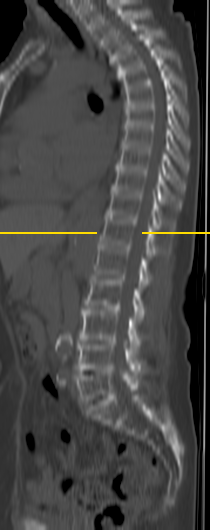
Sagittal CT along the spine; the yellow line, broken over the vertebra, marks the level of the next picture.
Level: T12.
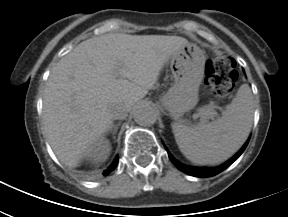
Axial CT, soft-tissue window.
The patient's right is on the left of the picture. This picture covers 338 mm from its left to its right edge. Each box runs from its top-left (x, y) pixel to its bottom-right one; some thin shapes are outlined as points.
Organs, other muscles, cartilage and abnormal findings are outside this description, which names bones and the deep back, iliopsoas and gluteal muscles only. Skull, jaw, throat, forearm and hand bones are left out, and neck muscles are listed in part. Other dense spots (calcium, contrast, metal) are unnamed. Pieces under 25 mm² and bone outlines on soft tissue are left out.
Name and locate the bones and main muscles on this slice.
Part of T11 at (144, 184) to (151, 190). T12 vertebra: (124, 128) to (162, 176). Left 7th rib: (238, 58) to (245, 66). Left 8th rib at (252, 84) to (256, 93). Left 9th rib at (254, 111) to (258, 125). Left 10th rib at (228, 155) to (242, 170). The left 11th rib is at (186, 176) to (198, 180). The left 12th rib is at (163, 152) to (167, 160). The right 7th rib is at (59, 47) to (70, 55). Right 8th rib: (43, 71) to (48, 79). Right 9th rib at (37, 99) to (41, 113). Right 10th rib at (46, 143) to (58, 164). Right 11th rib at (83, 182) to (97, 186). Right 12th rib at (117, 160) to (124, 173). Left deep back muscles at (153, 172) to (196, 192). Right deep back muscles: (100, 176) to (142, 195).